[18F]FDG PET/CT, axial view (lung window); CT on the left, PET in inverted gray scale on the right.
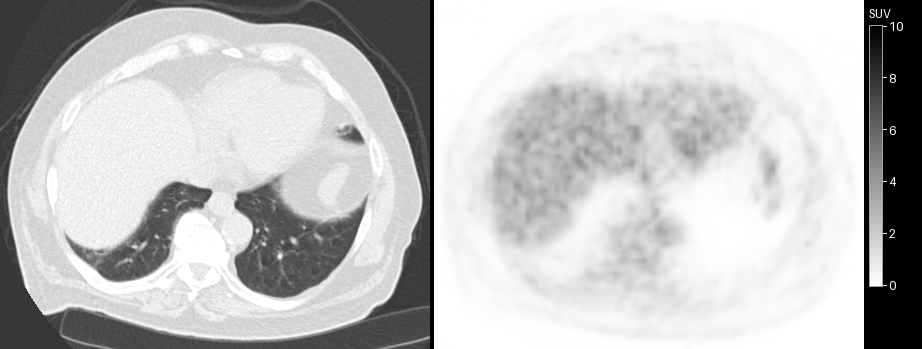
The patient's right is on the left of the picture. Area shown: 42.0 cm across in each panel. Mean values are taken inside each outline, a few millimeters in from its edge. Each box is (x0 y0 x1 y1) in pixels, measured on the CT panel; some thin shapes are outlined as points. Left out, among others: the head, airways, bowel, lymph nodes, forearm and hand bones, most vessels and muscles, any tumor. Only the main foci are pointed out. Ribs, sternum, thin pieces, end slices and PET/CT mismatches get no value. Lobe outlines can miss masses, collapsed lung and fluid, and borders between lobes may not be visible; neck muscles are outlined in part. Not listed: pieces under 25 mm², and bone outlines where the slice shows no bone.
Lower chest and upper abdomen.
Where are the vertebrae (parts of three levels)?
At (175 215 223 265) and (178 264 191 276) and (206 269 219 277) and (180 274 219 291) and (189 292 195 300).
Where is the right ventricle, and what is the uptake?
At (196 70 297 137); mean SUV 1.9.
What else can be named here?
Liver: (58 80 194 246); mean SUV 2.8
Left ribs: (333 92 343 97) and (370 140 382 176) and (353 212 369 251) and outline 226,254 227,271 249,291 280,303 299,302 286,308 275,308 233,292 218,271 218,265
Aorta: (221 212 251 243); mean SUV 2.1
Right ribs: (112 64 129 77) and (63 100 78 129) and (47 169 55 208) and outline 175,252 179,254 180,264 160,285 119,293 96,288 70,259 85,264 107,283 128,283 154,274 172,261
Right atrium: (198 132 215 159)
Lower lobe of the right lung: outline 173,181 209,189 211,194 202,208 190,209 180,217 172,230 168,256 151,273 131,280 106,279 73,251 67,237 94,251 109,251 124,242 140,224 159,191; mean SUV 0.5
IVC: (184 157 219 185); mean SUV 2.0
Heart muscle: outline 296,89 314,89 322,95 323,116 319,126 299,153 280,168 268,176 247,176 236,166 230,154 233,132 261,107; mean SUV 2.0
Left ventricle: (246 97 317 159); mean SUV 2.6
Lower lobe of the left lung: (235 176 366 297); mean SUV 0.2
Right paraspinal muscles: (144 283 186 308); mean SUV 0.9
Sternum: (226 48 240 56)
Left paraspinal muscles: (200 287 248 314); mean SUV 1.0
Upper lobe of the left lung: (335 124 363 143)